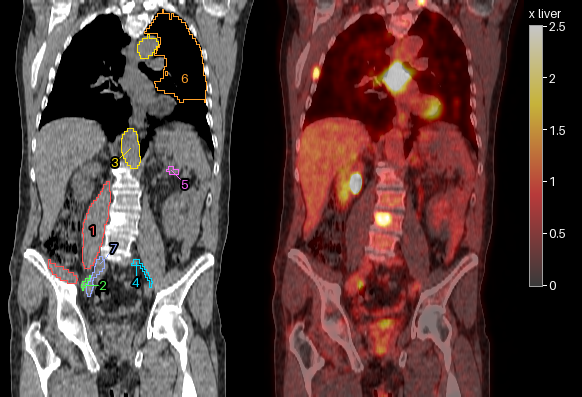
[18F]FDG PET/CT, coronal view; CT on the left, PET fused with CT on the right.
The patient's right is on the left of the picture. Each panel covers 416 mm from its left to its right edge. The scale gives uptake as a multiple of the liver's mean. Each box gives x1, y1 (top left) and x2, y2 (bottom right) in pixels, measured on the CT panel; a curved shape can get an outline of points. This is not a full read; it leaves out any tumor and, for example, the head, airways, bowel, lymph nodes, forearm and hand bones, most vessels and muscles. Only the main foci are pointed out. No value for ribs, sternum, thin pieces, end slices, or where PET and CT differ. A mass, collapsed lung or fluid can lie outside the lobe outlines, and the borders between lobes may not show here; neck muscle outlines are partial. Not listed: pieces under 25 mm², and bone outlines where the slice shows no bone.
The plane lies in the middle of the trunk.
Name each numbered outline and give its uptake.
1: right iliopsoas, mean uptake 0.4 times the liver's
2: right iliac artery
3: aorta, mean uptake 0.8 times the liver's
4: left iliac artery
5: pancreas
6: left upper lobe, mean uptake 0.4 times the liver's
7: right iliac vein
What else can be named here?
Left adrenal gland: x1=149 y1=156 x2=155 y2=165
Right adrenal gland: x1=100 y1=150 x2=108 y2=158
Right kidney: x1=73 y1=163 x2=101 y2=199; mean uptake 1.5 times the liver's
Liver: x1=34 y1=119 x2=105 y2=240; mean uptake on this slice 1.1 times the whole liver's mean
Left lower lobe: x1=177 y1=100 x2=213 y2=149 and outline 149,119 156,119 159,124 152,128 152,133 148,138 148,143 143,150 143,155 141,155 141,144 146,140 147,134 149,133; mean uptake 0.5 times the liver's
Right lower lobe: x1=40 y1=38 x2=131 y2=140; mean uptake 0.4 times the liver's
Right upper lobe: x1=75 y1=16 x2=129 y2=58; mean uptake 0.5 times the liver's
Spleen: x1=155 y1=125 x2=209 y2=177; mean uptake 0.6 times the liver's
Myocardium: x1=157 y1=100 x2=170 y2=115; peak uptake 2.1 times the liver's mean
Left atrium: x1=129 y1=84 x2=152 y2=102
Left iliac vein: x1=119 y1=256 x2=132 y2=265 and x1=144 y1=284 x2=150 y2=296
Pulmonary artery: x1=151 y1=59 x2=162 y2=71; mean uptake 0.8 times the liver's
Left gluteus medius: x1=198 y1=272 x2=211 y2=312; mean uptake 0.3 times the liver's
Right gluteus medius: x1=18 y1=263 x2=43 y2=327; mean uptake 0.3 times the liver's
Left gluteus minimus: x1=187 y1=278 x2=200 y2=318; mean uptake 0.2 times the liver's
Right gluteus minimus: x1=42 y1=278 x2=56 y2=324
Left iliopsoas: outline 144,200 147,203 162,244 165,274 167,275 171,269 179,269 180,272 183,272 184,269 191,266 184,277 181,277 176,283 171,283 170,287 165,287 164,290 155,290 152,287 138,252; mean uptake 0.3 times the liver's
Left ilium and acetabulum: outline 201,256 212,256 214,262 208,268 200,271 192,283 189,284 181,303 181,312 166,312 162,318 158,318 155,322 155,330 158,337 147,337 149,316 157,294 160,291 165,291 166,288 171,288 172,284 176,284 185,275 188,275; mean uptake 0.4 times the liver's
Left inferior pubic (ischiopubic) ramus and ischium: x1=135 y1=350 x2=142 y2=368
Right ilium, acetabulum and ischium: outline 26,250 35,250 36,253 39,253 48,271 55,275 56,278 59,278 60,281 74,284 74,302 85,328 85,337 87,338 89,349 98,363 99,368 97,371 90,371 78,344 68,340 64,331 59,327 56,318 58,300 53,284 36,265 33,265 28,258 25,258 24,253; mean uptake 0.4 times the liver's
Left clavicle: x1=179 y1=0 x2=184 y2=2
Left femur: outline 164,309 170,309 171,313 178,313 185,322 187,328 185,368 191,378 195,396 182,396 184,372 182,371 178,350 175,349 170,340 160,337 160,334 155,330 154,322 156,316 158,313 163,313; mean uptake 0.1 times the liver's
Right femur: x1=26 y1=322 x2=59 y2=396; mean uptake 0.2 times the liver's
Left humerus: x1=203 y1=0 x2=230 y2=15; mean uptake 0.1 times the liver's
Right humerus: x1=50 y1=0 x2=72 y2=8
Right scapula: x1=49 y1=6 x2=69 y2=30 and outline 43,44 44,49 39,68 36,72 34,87 32,87 31,69 34,59 42,49; mean uptake 0.4 times the liver's
Vertebrae (parts of 8 levels): x1=120 y1=0 x2=133 y2=8 and x1=144 y1=0 x2=161 y2=8 and x1=122 y1=9 x2=129 y2=12 and x1=144 y1=13 x2=146 y2=18 and x1=125 y1=16 x2=146 y2=33 and x1=130 y1=31 x2=138 y2=37 and x1=114 y1=169 x2=137 y2=187 and x1=110 y1=191 x2=140 y2=208 and x1=106 y1=213 x2=138 y2=233 and x1=102 y1=231 x2=134 y2=252 and x1=103 y1=253 x2=121 y2=258; mean uptake 0.9 times the liver's outside the focus
Right ribs: x1=107 y1=9 x2=120 y2=15 and x1=81 y1=16 x2=94 y2=27 and x1=64 y1=38 x2=70 y2=49 and x1=55 y1=53 x2=60 y2=65 and x1=49 y1=69 x2=53 y2=80 and x1=46 y1=84 x2=51 y2=93 and x1=42 y1=97 x2=46 y2=108 and x1=36 y1=116 x2=39 y2=127 and x1=32 y1=141 x2=35 y2=152 and x1=31 y1=169 x2=33 y2=180
Left ribs: x1=161 y1=0 x2=174 y2=12 and x1=149 y1=16 x2=152 y2=21 and x1=189 y1=25 x2=195 y2=37 and x1=202 y1=50 x2=206 y2=58 and x1=204 y1=66 x2=208 y2=77 and x1=207 y1=84 x2=211 y2=93 and x1=206 y1=100 x2=211 y2=108 and x1=207 y1=116 x2=211 y2=127 and x1=212 y1=134 x2=217 y2=146 and x1=214 y1=163 x2=217 y2=174 and x1=207 y1=194 x2=211 y2=202
Increased uptake in or close to the right kidney lies at x1=84 y1=172 x2=97 y2=193; peak above 2.5 times the liver's mean, the top of the scale.
Increased uptake in the chest, left of the midline, next to the right lower lobe covers x1=110 y1=59 x2=150 y2=83 (peak above 2.5 times the liver's mean, the top of the scale). A focus of increased uptake lies in the spine, at x1=113 y1=216 x2=125 y2=224; peak above 2.5 times the liver's mean, the top of the scale. There is a focus of increased uptake in the chest, right of the midline, next to the right lower lobe and a right rib (peak uptake 1.9 times the liver's mean), at x1=52 y1=66 x2=55 y2=74.